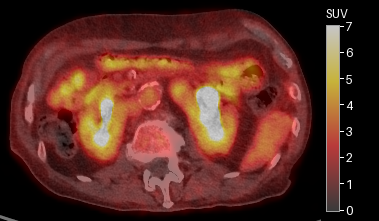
PET/CT with FDG, transverse slice; PET fused with CT.
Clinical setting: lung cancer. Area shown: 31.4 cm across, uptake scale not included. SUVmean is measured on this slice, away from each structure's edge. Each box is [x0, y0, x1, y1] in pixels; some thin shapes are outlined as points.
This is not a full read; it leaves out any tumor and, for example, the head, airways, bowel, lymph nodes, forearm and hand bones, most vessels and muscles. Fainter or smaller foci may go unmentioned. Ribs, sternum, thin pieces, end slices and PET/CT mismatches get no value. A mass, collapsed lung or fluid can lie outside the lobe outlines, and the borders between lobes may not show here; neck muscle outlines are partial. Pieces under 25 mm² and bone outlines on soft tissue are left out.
Abdomen.
[{"structure": "left kidney", "location": "[193, 105, 238, 150]", "uptake": "SUVmean 5.2"}, {"structure": "right kidney", "location": "[79, 104, 124, 158]", "uptake": "SUVmean 5.2"}, {"structure": "spleen", "location": "[241, 111, 289, 170]", "uptake": "SUVmean 3.1"}, {"structure": "aorta", "location": "[139, 80, 161, 107]", "uptake": "SUVmean 3.2"}, {"structure": "inferior vena cava", "location": "[125, 99, 141, 115]", "uptake": "SUVmean 3.1"}, {"structure": "left deep back muscles", "location": "[172, 170, 245, 201]", "uptake": "SUVmean 1.2"}, {"structure": "right deep back muscles", "location": "[94, 182, 160, 205]", "uptake": "SUVmean 1.1"}, {"structure": "left psoas", "location": "[186, 132, 200, 156]"}, {"structure": "right psoas", "location": "[115, 150, 130, 174]", "uptake": "SUVmean 1.0"}, {"structure": "vertebrae (parts of two levels)", "location": "[128, 121, 183, 181] and [144, 171, 148, 188] and outline 169,173 173,174 176,180 171,180 168,183 167,190 171,205 165,207 161,188 157,184 150,188 149,182 152,178 162,181", "uptake": "SUVmean 2.3"}, {"structure": "right ribs", "location": "[25, 105, 31, 121] and [38, 142, 45, 160] and [78, 176, 89, 181]"}, {"structure": "left ribs", "location": "[290, 85, 300, 99] and [293, 120, 299, 135] and [270, 155, 279, 168] and [224, 173, 237, 177]"}]
On PET there is increased uptake at [196, 86, 225, 142], in or next to the left kidney (peak above SUV 7, the top of the scale). On PET there is increased uptake at [87, 96, 113, 147], in or next to the right kidney (peak above SUV 7, the top of the scale).